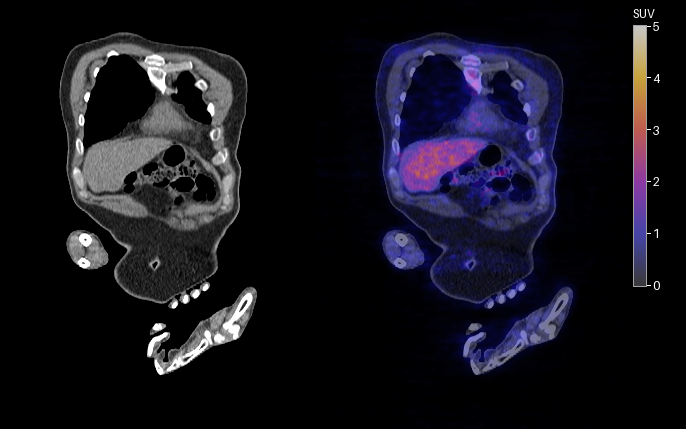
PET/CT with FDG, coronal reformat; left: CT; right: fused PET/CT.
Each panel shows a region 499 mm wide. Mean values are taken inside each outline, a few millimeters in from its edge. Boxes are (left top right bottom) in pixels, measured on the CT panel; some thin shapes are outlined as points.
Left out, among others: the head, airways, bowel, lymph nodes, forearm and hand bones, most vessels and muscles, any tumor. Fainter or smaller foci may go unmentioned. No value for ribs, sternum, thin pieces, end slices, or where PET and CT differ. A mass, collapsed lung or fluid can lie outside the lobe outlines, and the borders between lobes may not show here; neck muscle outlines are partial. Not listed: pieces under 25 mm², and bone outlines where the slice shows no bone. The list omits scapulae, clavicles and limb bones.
The plane lies in the front part of the trunk.
Outlined structures:
Liver: (82 139 170 192); SUVmean 2.0
Right middle lobe: (83 96 153 145); SUVmean 0.5
Left upper lobe: (173 73 209 123); SUVmean 0.4
Right upper lobe: (91 56 153 96); SUVmean 0.3
Stomach: (160 144 187 166); SUVmean 0.1
Right ventricle: (147 103 187 130); SUVmean 1.1
Sternum: (145 54 164 93)
Right ribs: (108 51 117 57) and (94 67 98 76) and (84 94 89 102) and (79 114 83 125) and (76 139 82 153) and (74 167 79 171)
Left ribs: (195 81 206 89) and (207 103 213 115) and (210 129 218 140) and (219 150 226 160)